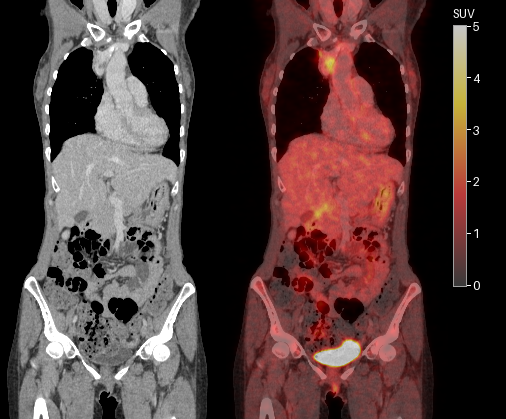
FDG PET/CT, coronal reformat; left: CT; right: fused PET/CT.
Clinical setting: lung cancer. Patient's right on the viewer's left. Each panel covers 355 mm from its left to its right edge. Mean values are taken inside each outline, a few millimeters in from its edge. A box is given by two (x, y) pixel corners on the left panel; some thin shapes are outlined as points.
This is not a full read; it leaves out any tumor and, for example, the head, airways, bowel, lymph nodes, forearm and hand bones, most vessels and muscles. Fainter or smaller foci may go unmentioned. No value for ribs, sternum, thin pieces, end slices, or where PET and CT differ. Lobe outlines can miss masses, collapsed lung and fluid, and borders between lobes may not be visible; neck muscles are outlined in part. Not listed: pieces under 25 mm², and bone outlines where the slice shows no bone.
The plane lies in the front part of the trunk.
Structures:
Urinary bladder: (91, 346)-(131, 364); peak above SUV 5, the top of the scale
Gallbladder: (74, 209)-(87, 223); SUVmean 1.6, similar to the liver
Right kidney: (60, 230)-(69, 240)
Liver: (52, 134)-(174, 225); SUVmean 1.7
Left lower lobe: (162, 131)-(179, 163); SUVmean 0.4, well below the liver
Right lower lobe: (48, 102)-(94, 159); SUVmean 0.3, well below the liver
Right middle lobe: (50, 82)-(101, 115); SUVmean 0.2, well below the liver
Left upper lobe: (129, 42)-(180, 133); SUVmean 0.3, well below the liver
Right upper lobe: (54, 47)-(101, 86); SUVmean 0.2, well below the liver
Pancreas: (93, 202)-(115, 231) and (116, 192)-(131, 210); SUVmean 1.8, similar to the liver
Stomach: (137, 180)-(169, 225); SUVmean 2.2, above the liver
Left thyroid lobe: (106, 3)-(120, 23)
Right thyroid lobe: (93, 0)-(105, 23); SUVmean 1.3, below the liver
Myocardium: outline (134, 106) (147, 106) (163, 117) (167, 125) (167, 139) (164, 143) (159, 146) (143, 146) (127, 133) (123, 115) (133, 119) (137, 135) (145, 142) (156, 144) (164, 136) (161, 121) (148, 112) (135, 115); SUVmean 1.7, similar to the liver
Right atrium: (93, 92)-(119, 133); SUVmean 1.1, below the liver
Left ventricle: (123, 107)-(163, 143); SUVmean 1.5, similar to the liver
Right ventricle: outline (120, 115) (126, 133) (135, 142) (142, 145) (143, 148) (134, 144) (118, 142) (107, 137) (106, 132) (116, 125); SUVmean 1.3, below the liver
Aorta: (106, 51)-(131, 108); SUVmean 1.2, below the liver
Left iliac artery: (142, 317)-(146, 324)
Right iliac artery: (73, 314)-(76, 321)
Left external iliac or femoral vein: (140, 325)-(146, 335)
Right external iliac or femoral vein: (71, 323)-(75, 334)
Portal and splenic vein: (107, 192)-(122, 206) and (99, 170)-(112, 176)
Main pulmonary artery: (125, 76)-(146, 105); SUVmean 1.2, below the liver
Left gluteus medius: (181, 297)-(195, 343); SUVmean 0.6
Right gluteus medius: (18, 298)-(31, 352); SUVmean 0.7
Left gluteus minimus: (174, 306)-(186, 348); SUVmean 0.6
Right gluteus minimus: (29, 295)-(42, 350); SUVmean 0.7
Left iliopsoas: outline (175, 297) (175, 302) (160, 328) (155, 333) (148, 334) (147, 317) (155, 317) and (158, 358)-(176, 384); SUVmean 0.7
Right iliopsoas: (46, 298)-(72, 334) and (43, 364)-(56, 386); SUVmean 0.7
Left ilium and acetabulum: outline (185, 282) (190, 282) (194, 290) (181, 302) (171, 323) (169, 339) (158, 341) (148, 357) (142, 358) (137, 354) (138, 349) (148, 338) (160, 332); SUVmean 1.3
Left pubic bone: (115, 367)-(126, 379)
Right ilium and acetabulum: outline (29, 276) (33, 276) (37, 284) (40, 294) (47, 305) (54, 327) (69, 338) (75, 346) (78, 353) (75, 356) (66, 356) (58, 342) (46, 337) (45, 320) (43, 319) (40, 305) (25, 286); SUVmean 1.2
Right pubic bone: (84, 363)-(99, 378)
Left clavicle: (124, 19)-(139, 38); SUVmean 0.8
Right clavicle: (87, 23)-(103, 40); SUVmean 1.1
Left femur: (152, 344)-(169, 361) and (171, 416)-(175, 418); SUVmean 0.9
Right femur: (34, 396)-(47, 418) and (46, 342)-(62, 358); SUVmean 0.8
Right ribs: (81, 39)-(84, 44) and (64, 53)-(67, 58) and (53, 71)-(56, 78) and (48, 87)-(51, 94) and (46, 104)-(48, 113) and (46, 124)-(49, 133) and (46, 147)-(50, 158) and (51, 177)-(58, 190)
Left ribs: (140, 34)-(147, 41) and (162, 49)-(165, 53) and (173, 65)-(177, 73) and (178, 84)-(181, 91) and (180, 104)-(183, 111) and (179, 126)-(183, 135) and (180, 149)-(183, 159) and (172, 182)-(177, 191)
A focus of increased uptake lies in the chest, right of the midline, next to the aorta, at (98, 57)-(107, 70); peak SUV 3.9 in this picture. Focal uptake in the chest, right of the midline, at (93, 52)-(94, 55): peak SUV 2.7 in this picture.